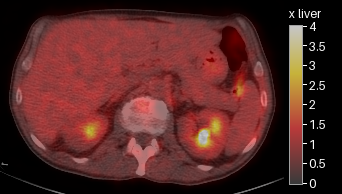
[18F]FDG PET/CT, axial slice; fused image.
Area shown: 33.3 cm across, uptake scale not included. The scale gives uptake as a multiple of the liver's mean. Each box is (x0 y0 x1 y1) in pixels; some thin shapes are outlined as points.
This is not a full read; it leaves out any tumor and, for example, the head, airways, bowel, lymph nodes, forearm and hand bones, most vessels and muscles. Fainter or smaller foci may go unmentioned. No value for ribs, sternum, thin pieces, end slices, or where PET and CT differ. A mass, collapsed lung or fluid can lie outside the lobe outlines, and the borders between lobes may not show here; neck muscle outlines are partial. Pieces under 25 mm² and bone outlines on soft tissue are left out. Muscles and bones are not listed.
Abdomen.
Left adrenal gland at (177 95 189 101). Right adrenal gland: (109 93 119 104). The left kidney is at (178 110 227 158), mean uptake 1.6 times the liver's. Right kidney, (63 114 107 150), mean uptake 1.6 times the liver's. Liver (23 20 218 143): mean uptake on this slice 1.0 times the whole liver's mean. The pancreas is at outline 183,63 191,64 195,76 202,82 235,98 232,108 196,103 183,91 181,75 172,68 160,67 160,64, mean uptake 1.0 times the liver's. Spleen (225 80 259 155): mean uptake 1.0 times the liver's. Stomach, (193 48 227 83), mean uptake 1.3 times the liver's. Aorta, (147 79 168 96), mean uptake 0.8 times the liver's. Inferior vena cava at (115 74 139 92).
Increased uptake in or close to the left kidney lies at (194 118 220 147); peak above 4 times the liver's mean, the top of the scale. On PET there is increased uptake at (84 124 96 137), in or next to the right kidney (peak uptake 3.0 times the liver's mean).
There is increased uptake at (237 84 241 94) (peak uptake 2.3 times the liver's mean).